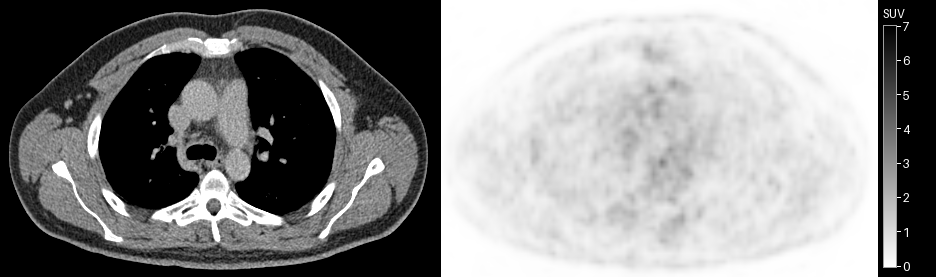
FDG PET/CT, axial view; CT on the left, PET in inverted gray scale on the right.
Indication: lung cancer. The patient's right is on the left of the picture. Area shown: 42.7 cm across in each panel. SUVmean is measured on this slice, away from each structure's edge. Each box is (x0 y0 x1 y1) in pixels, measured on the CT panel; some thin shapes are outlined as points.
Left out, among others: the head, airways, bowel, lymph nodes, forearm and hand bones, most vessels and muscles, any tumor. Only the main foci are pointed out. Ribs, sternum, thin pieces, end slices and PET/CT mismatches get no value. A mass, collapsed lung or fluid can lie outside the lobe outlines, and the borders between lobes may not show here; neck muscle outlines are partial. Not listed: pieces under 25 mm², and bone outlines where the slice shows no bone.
Chest.
Anatomy and uptake:
Left lower lobe: (237 177 314 213); SUVmean 0.8
Left upper lobe: (235 50 334 190); SUVmean 0.9
Right upper lobe: (100 53 199 209); SUVmean 0.9
Aorta: (183 81 217 120) and (224 150 249 180); SUVmean 1.8
Pulmonary artery: (218 82 248 146); SUVmean 1.5
Left deep back muscles: (220 221 259 244); SUVmean 1.2
Right deep back muscles: (170 221 209 243); SUVmean 0.9
Left scapula: outline 375,158 381,160 383,168 364,182 350,205 332,223 327,233 321,236 330,221 349,202 354,188 362,181 369,164
Right scapula: outline 59,161 65,165 81,201 120,238 119,240 105,236 100,222 80,203 72,184 54,171 52,166
Sternum: (201 38 232 55)
Vertebrae (parts of two levels): (203 170 226 184) and outline 201,188 225,193 229,206 251,221 243,224 224,215 216,220 200,217 189,223 178,223 181,214 200,204 and (212 222 219 240); SUVmean 1.5
Right ribs: (144 48 159 60) and (89 116 100 156) and (104 191 128 215) and outline 195,191 198,194 196,202 183,209 176,217 171,220 152,218 155,212 185,200
Left ribs: outline 320,82 325,85 336,101 340,116 339,129 324,98 and (307 184 333 215) and outline 231,192 250,206 276,216 279,223 260,223 254,220 230,202